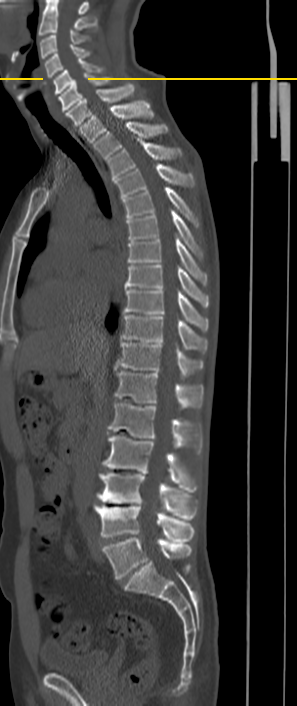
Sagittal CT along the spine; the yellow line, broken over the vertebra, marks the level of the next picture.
The slice is at C5.
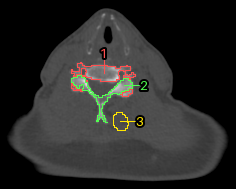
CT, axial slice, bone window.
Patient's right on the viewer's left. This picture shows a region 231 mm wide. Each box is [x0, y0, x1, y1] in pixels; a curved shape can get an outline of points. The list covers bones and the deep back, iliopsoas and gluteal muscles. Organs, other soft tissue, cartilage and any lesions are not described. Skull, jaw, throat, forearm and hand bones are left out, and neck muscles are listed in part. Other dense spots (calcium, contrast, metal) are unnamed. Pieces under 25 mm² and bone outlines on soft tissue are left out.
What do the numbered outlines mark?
1: C5 vertebra
2: C6 vertebra
3: left deep back muscles (part)
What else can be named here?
Right deep back muscles (part): [77, 117, 85, 125]